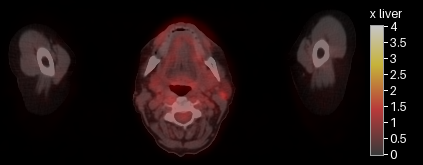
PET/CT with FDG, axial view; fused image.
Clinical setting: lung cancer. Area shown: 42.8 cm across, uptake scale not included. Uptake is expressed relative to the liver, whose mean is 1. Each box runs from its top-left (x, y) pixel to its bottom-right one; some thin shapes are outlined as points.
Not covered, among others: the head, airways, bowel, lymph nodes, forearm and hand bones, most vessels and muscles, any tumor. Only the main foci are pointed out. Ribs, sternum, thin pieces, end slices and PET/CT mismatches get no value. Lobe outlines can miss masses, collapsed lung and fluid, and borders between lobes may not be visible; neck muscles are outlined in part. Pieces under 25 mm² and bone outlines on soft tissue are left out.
Level of the upper cervical spine.
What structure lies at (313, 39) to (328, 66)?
Left humerus, mean uptake 0.2 times the liver's.
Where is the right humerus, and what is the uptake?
At (37, 47) to (53, 75); mean uptake 0.2 times the liver's.
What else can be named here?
Cervical vertebrae (parts of two levels): (177, 97) to (185, 102) and (164, 102) to (200, 127)